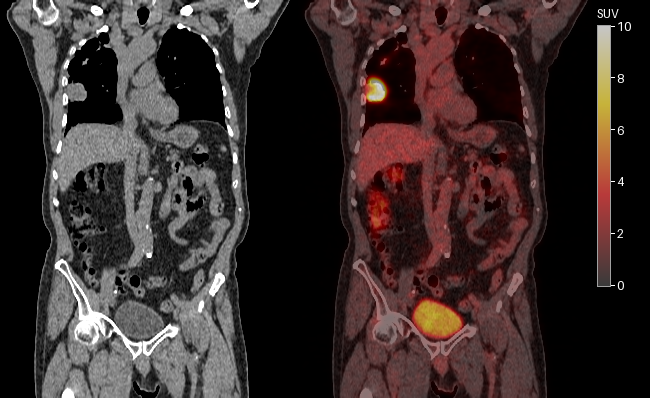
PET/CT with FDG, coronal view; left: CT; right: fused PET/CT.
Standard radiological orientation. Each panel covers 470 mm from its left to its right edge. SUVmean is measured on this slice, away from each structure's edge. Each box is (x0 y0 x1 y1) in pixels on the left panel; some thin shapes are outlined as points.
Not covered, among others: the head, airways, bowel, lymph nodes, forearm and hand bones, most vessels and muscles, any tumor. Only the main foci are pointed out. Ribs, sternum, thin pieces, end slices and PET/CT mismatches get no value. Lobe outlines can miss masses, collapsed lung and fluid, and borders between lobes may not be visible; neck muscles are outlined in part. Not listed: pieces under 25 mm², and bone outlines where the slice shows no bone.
The plane lies in the middle of the trunk.
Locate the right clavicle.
At (91 6 101 14).
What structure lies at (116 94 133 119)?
Right atrium, SUVmean about 1.3, below the liver.
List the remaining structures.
Spleen: (221 146 225 149)
Inferior vena cava: (122 116 137 243); SUVmean about 1.4, below the liver
Portal and splenic vein: (166 156 169 160)
Right iliac vein: (109 295 115 307)
Urinary bladder: (114 300 163 337); peak SUV 7.2 in this picture
Right femur: (74 321 98 343) and (62 387 73 397); SUVmean about 0.7
Right thyroid lobe: (127 8 137 23); SUVmean about 1.5, below the liver
Liver: (58 124 123 190) and (131 137 141 153); SUVmean about 2.3
Right upper lobe: (68 34 116 76); SUVmean about 0.6, well below the liver
Left clavicle: (180 6 191 14)
Right lower lobe: (65 105 120 132); SUVmean about 0.4, well below the liver
Right middle lobe: (68 73 116 110); SUVmean about 0.4, well below the liver
Left ventricle: (155 103 166 117)
Left iliac artery: (171 295 179 305)
Left pubic bone: outline 166,325 176,327 176,333 172,337 166,335 154,345 149,356 145,356 143,342 147,342; SUVmean about 1.1
Right gluteus medius: (47 280 61 324); SUVmean about 0.9
Stomach: (154 126 196 147); SUVmean about 1.4, below the liver
Left lower lobe: (178 99 225 127); SUVmean about 0.4, well below the liver
Right ribs: (97 26 107 33) and (79 39 85 46) and (70 47 74 53) and (64 60 67 68) and (62 77 66 85) and (63 94 67 104) and (62 115 66 127) and (56 141 60 153) and (53 171 56 177) and (53 199 57 206)
Left external iliac or femoral vein: (173 308 179 318)
Left upper lobe: (156 28 222 104); SUVmean about 0.5, well below the liver
Left ilium: (210 272 224 296) and (199 300 202 311); SUVmean about 1.2
Pulmonary artery: (131 62 154 83); SUVmean about 1.8, below the liver
Right iliopsoas: (73 272 112 313) and (72 345 88 363); SUVmean about 0.9
Aorta: (136 178 152 243) and (123 38 155 72); SUVmean about 1.8, below the liver
Pancreas: (169 148 177 160)
Left thyroid lobe: (147 0 160 25); SUVmean about 1.3, below the liver
Left atrium: (131 88 163 117); SUVmean about 1.8, below the liver
Left humerus: (244 0 258 8); SUVmean about 0.8
Right gluteus minimus: (60 274 73 316); SUVmean about 1.0
Right common iliac artery: (129 242 143 266); SUVmean about 1.9, below the liver
Left ribs: (177 24 189 31) and (201 36 207 42) and (213 49 216 55) and (216 64 220 72) and (222 86 225 95) and (225 107 228 117) and (227 126 231 136) and (233 152 236 162) and (232 180 236 187)
Right humerus: (32 0 57 23); SUVmean about 0.6
Right ilium, acetabulum and pubic bone: outline 59,259 65,261 71,277 83,291 91,311 108,317 131,342 139,342 140,352 135,358 133,358 131,351 118,333 111,333 108,337 105,337 92,322 86,322 79,318 78,300 73,294 72,285 68,278 54,266; SUVmean about 1.0
Left iliopsoas: (178 282 210 350); SUVmean about 0.9
Right iliac artery: (112 289 116 294)
Myocardium: (155 98 179 123); SUVmean about 1.5, below the liver
Left common iliac artery: (144 242 151 256); SUVmean about 1.6, below the liver
Focal uptake in the right lung field, in or next to the right middle lobe, at (67 77 89 102): peak over SUV 10, where the scale ends.
Further areas of uptake in the abdomen or pelvis: (75 201 86 226) and (94 173 102 177); highest among them: peak SUV 4.8 in this picture.